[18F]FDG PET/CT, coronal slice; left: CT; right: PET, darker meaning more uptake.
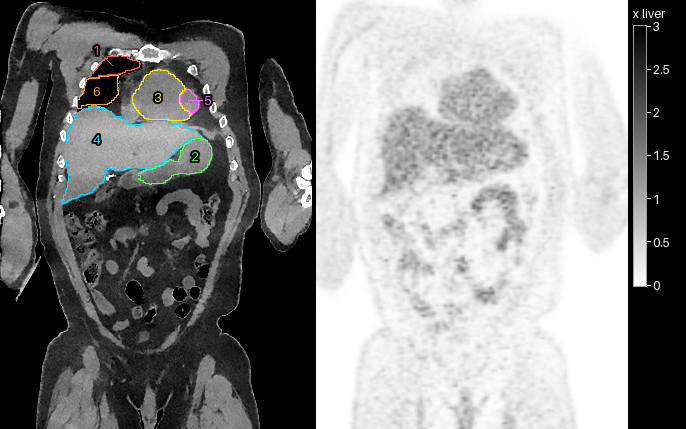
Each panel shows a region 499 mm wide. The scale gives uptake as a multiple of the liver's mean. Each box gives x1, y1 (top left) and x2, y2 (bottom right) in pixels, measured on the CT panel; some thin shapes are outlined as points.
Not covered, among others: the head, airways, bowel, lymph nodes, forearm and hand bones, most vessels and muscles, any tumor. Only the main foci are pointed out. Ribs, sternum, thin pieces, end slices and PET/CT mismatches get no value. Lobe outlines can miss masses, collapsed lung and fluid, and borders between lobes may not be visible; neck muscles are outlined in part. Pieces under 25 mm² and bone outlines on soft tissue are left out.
The plane lies in the front part of the trunk.
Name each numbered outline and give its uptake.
1: right upper lobe, mean uptake 0.2 times the liver's
2: stomach, mean uptake 0.8 times the liver's
3: right ventricle, mean uptake 0.9 times the liver's
4: liver, mean uptake on this slice 1.0 times the whole liver's mean
5: myocardium
6: right middle lobe, mean uptake 0.2 times the liver's
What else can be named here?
Left humerus: x1=301 y1=160 x2=311 y2=179; mean uptake 0.2 times the liver's
Sternum: x1=135 y1=44 x2=165 y2=62
Right ribs: x1=108 y1=49 x2=114 y2=54 and x1=91 y1=63 x2=96 y2=69 and x1=79 y1=78 x2=83 y2=88 and x1=72 y1=96 x2=76 y2=107 and x1=66 y1=114 x2=71 y2=122 and x1=60 y1=130 x2=64 y2=140 and x1=57 y1=156 x2=62 y2=167 and x1=58 y1=175 x2=61 y2=182
Left ribs: x1=188 y1=65 x2=196 y2=74 and x1=204 y1=85 x2=208 y2=95 and x1=210 y1=103 x2=215 y2=112 and x1=219 y1=115 x2=226 y2=127 and x1=226 y1=136 x2=232 y2=147 and x1=230 y1=160 x2=236 y2=170